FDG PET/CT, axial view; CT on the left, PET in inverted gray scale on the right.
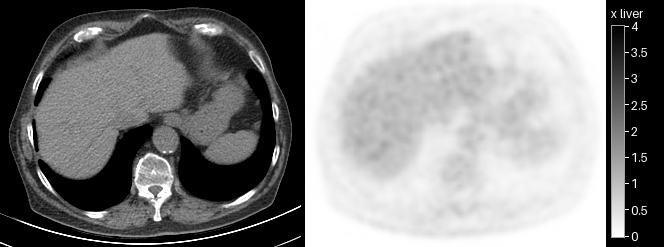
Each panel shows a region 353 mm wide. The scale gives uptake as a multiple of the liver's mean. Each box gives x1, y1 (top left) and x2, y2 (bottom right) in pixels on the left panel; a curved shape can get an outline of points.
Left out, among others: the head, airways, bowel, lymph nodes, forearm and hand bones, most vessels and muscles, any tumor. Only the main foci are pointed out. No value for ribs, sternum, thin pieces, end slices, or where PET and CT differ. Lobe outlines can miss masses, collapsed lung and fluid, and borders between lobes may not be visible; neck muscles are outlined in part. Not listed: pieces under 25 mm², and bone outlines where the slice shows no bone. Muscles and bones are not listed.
Lower chest and upper abdomen.
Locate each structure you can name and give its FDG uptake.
Liver x1=35 y1=33 x2=184 y2=178: here 1.0 times the whole liver's mean. Left lower lobe, outline 252,71 256,71 264,81 273,117 274,146 269,165 262,178 242,193 228,198 198,196 186,188 180,178 181,139 187,140 203,160 213,166 233,167 248,161 261,143 265,119 261,97 248,78, mean uptake 0.2 times the liver's. Right lower lobe, outline 143,126 150,127 151,132 138,145 130,162 128,192 120,201 110,206 87,210 67,201 53,187 39,165 41,161 53,174 65,180 93,179 110,165 125,136 and x1=35 y1=79 x2=47 y2=102, mean uptake 0.3 times the liver's. The spleen is at x1=203 y1=130 x2=256 y2=164, mean uptake 0.7 times the liver's. Stomach, x1=183 y1=84 x2=243 y2=144 and x1=181 y1=67 x2=188 y2=84, mean uptake 0.8 times the liver's. Aorta, x1=152 y1=126 x2=178 y2=152, mean uptake 0.8 times the liver's. Inferior vena cava x1=113 y1=113 x2=141 y2=129: mean uptake 0.8 times the liver's.